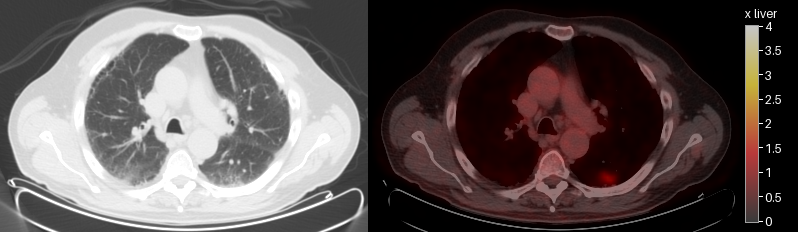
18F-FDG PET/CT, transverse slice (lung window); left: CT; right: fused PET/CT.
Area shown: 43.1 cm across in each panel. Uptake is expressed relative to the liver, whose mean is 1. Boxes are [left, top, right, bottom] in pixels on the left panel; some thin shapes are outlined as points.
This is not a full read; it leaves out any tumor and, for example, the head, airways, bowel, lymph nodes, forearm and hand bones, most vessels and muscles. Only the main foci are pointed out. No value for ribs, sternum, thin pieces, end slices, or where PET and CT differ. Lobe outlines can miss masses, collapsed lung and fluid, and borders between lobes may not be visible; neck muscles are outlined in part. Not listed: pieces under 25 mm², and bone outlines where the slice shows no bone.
Chest.
| Structure | Location | Uptake |
|---|---|---|
| left lower lobe | [198, 140, 275, 186] | mean uptake 0.3 times the liver's |
| right lower lobe | [124, 159, 164, 186] | - |
| left upper lobe | [201, 37, 289, 151] | mean uptake 0.2 times the liver's |
| right upper lobe | [84, 33, 188, 181] | mean uptake 0.2 times the liver's |
| aorta | [156, 67, 187, 101] and [188, 128, 216, 158] | mean uptake 0.7 times the liver's |
| pulmonary artery | [190, 83, 223, 130] | - |
| left deep back muscles | [186, 191, 214, 207] | mean uptake 0.3 times the liver's |
| right deep back muscles | [149, 192, 177, 207] | mean uptake 0.3 times the liver's |
| left scapula | outline 322,134 326,134 329,137 328,141 314,148 299,168 287,174 271,191 268,191 284,174 297,167 303,161 306,154 | - |
| right scapula | outline 45,131 48,131 51,134 53,141 60,152 62,160 70,168 81,173 92,186 96,187 99,190 98,192 93,191 90,185 81,175 71,170 61,162 54,147 49,142 41,138 40,135 | - |
| sternum | [174, 25, 201, 40] | - |
| vertebrae (parts of two levels) | [166, 151, 194, 178] and [185, 182, 193, 186] and [166, 183, 174, 187] and [165, 184, 194, 200] | mean uptake 0.7 times the liver's |
| right ribs | [90, 58, 107, 76] and [75, 103, 83, 129] and [84, 152, 102, 178] and outline 163,176 165,177 165,181 162,186 144,198 135,196 132,193 133,191 142,190 157,184 | - |
| left ribs | [267, 64, 283, 82] and [289, 92, 298, 108] and [289, 122, 299, 145] and outline 275,164 279,164 279,167 274,175 260,188 247,194 215,196 201,183 203,181 220,188 246,186 | - |
There is a focus of increased uptake in the left lung field (peak uptake 1.5 times the liver's mean), at [233, 176, 239, 180].